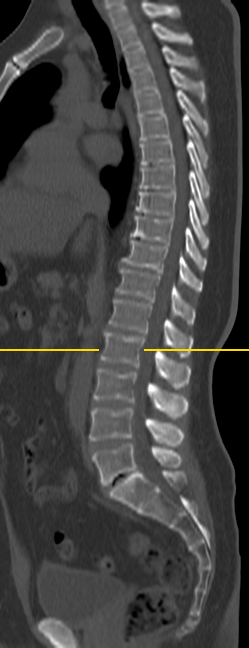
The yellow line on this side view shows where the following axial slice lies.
The slice is at L2.
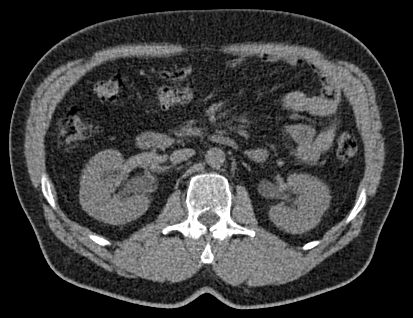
CT, axial slice, soft-tissue window.
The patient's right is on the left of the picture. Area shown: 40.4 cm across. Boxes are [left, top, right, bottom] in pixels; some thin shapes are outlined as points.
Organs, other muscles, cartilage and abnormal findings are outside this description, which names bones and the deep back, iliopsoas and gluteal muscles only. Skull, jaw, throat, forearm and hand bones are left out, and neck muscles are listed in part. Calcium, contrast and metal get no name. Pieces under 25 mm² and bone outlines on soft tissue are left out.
Labeled structures:
- Part of L1: [200, 246, 212, 262] and [214, 231, 222, 237] and [196, 229, 201, 236]
- L2 vertebra: [163, 174, 253, 236]
- Left 11th rib: [348, 189, 366, 220]
- Left 12th rib: [304, 241, 318, 248]
- Right 11th rib: [42, 174, 53, 205]
- Right 12th rib: [90, 235, 107, 243]
- Left deep back muscles: [216, 237, 296, 282]
- Right deep back muscles: [117, 235, 198, 279]
- Left psoas: [234, 186, 253, 222]
- Right psoas: [162, 192, 182, 220]